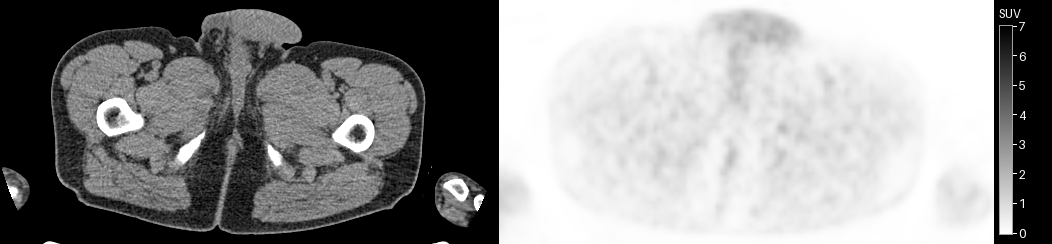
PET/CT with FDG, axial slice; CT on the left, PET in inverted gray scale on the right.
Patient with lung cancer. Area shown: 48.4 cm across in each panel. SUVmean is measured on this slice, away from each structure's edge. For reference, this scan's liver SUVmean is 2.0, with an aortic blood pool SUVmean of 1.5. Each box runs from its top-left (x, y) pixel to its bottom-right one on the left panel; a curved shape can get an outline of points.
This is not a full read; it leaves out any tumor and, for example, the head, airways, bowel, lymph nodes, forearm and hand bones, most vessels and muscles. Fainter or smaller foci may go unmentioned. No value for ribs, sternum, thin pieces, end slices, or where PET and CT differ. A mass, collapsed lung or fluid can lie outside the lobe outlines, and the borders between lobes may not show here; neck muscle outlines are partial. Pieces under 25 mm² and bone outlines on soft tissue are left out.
The slice passes through the pelvis.
Outlined structures:
- Left gluteus maximus: (256, 164) to (379, 218); SUVmean 0.6
- Right gluteus maximus: (87, 150) to (186, 208); SUVmean 0.5
- Left ischium: (267, 145) to (280, 166)
- Right ischium: outline (201, 133) (203, 133) (203, 137) (192, 154) (183, 163) (178, 161) (176, 156) (180, 152) (180, 148)
- Left femur: (332, 114) to (374, 151); SUVmean 0.8
- Right femur: (96, 97) to (143, 135); SUVmean 0.8